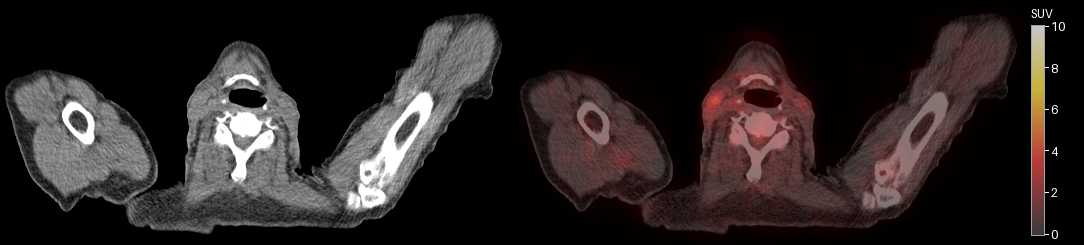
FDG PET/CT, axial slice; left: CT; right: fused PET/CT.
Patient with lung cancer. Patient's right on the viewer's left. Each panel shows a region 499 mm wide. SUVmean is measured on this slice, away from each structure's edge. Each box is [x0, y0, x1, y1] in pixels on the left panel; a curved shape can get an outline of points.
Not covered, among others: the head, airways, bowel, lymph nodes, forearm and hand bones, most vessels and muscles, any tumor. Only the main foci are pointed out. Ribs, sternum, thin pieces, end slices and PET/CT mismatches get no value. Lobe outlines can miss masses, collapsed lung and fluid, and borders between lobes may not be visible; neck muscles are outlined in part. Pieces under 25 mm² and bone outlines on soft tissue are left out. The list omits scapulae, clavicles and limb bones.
The slice passes through the middle of the neck.
Structures:
Left deep back muscles (part): [248, 157, 270, 187]; SUVmean about 1.0
Right deep back muscles (part): [206, 158, 228, 184]; SUVmean about 0.9
Cervical vertebrae (parts of two levels): [217, 111, 277, 134] and outline 218,125 227,128 233,144 241,151 264,132 273,132 270,145 254,148 248,155 243,163 245,176 239,179 232,177 237,157 231,146 215,140; SUVmean about 1.8
A focus of increased uptake lies in the middle of the neck, far right of the midline, at [192, 93, 206, 113]; peak SUV 4.3 in this picture.